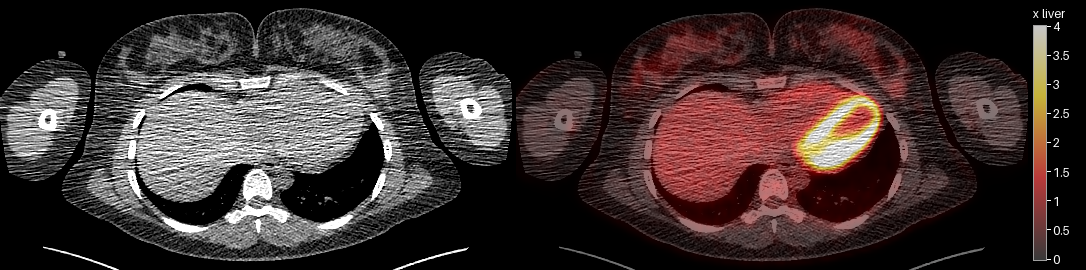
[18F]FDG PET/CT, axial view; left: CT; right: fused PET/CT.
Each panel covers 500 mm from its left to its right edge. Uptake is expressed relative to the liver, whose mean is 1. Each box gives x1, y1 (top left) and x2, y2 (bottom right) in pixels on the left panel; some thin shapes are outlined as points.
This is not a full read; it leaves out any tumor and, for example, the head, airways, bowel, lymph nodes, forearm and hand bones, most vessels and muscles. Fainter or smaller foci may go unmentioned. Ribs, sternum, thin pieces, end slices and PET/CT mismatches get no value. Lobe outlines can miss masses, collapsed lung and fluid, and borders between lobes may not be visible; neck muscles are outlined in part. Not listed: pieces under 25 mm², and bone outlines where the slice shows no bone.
Level of the lung bases and upper abdomen.
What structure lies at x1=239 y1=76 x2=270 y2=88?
Sternum.
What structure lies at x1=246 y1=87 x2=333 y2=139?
Right ventricle, about 1.0 x liver.
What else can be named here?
Aorta: x1=275 y1=169 x2=294 y2=190; about 0.8 x liver
Left humerus: x1=460 y1=98 x2=481 y2=119; about 0.2 x liver
Vertebrae (parts of two levels): x1=243 y1=169 x2=271 y2=200 and x1=229 y1=204 x2=285 y2=222 and x1=255 y1=220 x2=260 y2=229; about 0.9 x liver
Liver: x1=138 y1=91 x2=246 y2=197; mean uptake on this slice 1.0 times the whole liver's mean
Middle lobe of the right lung: x1=175 y1=85 x2=212 y2=91
Lower lobe of the right lung: outline 236,165 246,166 248,170 244,172 231,207 206,224 187,224 167,216 138,184 139,174 146,187 156,194 173,200 194,200 209,194; about 0.4 x liver
Heart muscle: outline 334,97 348,98 359,106 362,117 359,136 342,156 327,165 306,168 292,162 280,149 284,133 312,104; about 3.2 x liver
Upper lobe of the left lung: x1=359 y1=125 x2=380 y2=145
Right humerus: x1=38 y1=109 x2=56 y2=130; about 0.2 x liver
Left ribs: x1=323 y1=81 x2=348 y2=94 and x1=371 y1=113 x2=382 y2=129 and x1=385 y1=141 x2=390 y2=160 and x1=372 y1=173 x2=384 y2=199 and x1=318 y1=217 x2=350 y2=228
Left paraspinal muscles: x1=263 y1=217 x2=305 y2=242; about 0.2 x liver
Left ventricle: x1=297 y1=104 x2=356 y2=156; about 2.5 x liver
IVC: x1=236 y1=145 x2=264 y2=164; about 0.8 x liver
Right paraspinal muscles: x1=214 y1=218 x2=254 y2=243; about 0.2 x liver
Lower lobe of the left lung: x1=281 y1=142 x2=383 y2=222; about 0.4 x liver
Right ribs: x1=160 y1=86 x2=179 y2=97 and x1=134 y1=112 x2=143 y2=126 and x1=129 y1=141 x2=134 y2=159 and x1=129 y1=170 x2=140 y2=197 and x1=164 y1=218 x2=208 y2=231